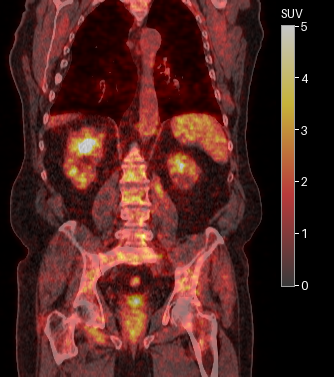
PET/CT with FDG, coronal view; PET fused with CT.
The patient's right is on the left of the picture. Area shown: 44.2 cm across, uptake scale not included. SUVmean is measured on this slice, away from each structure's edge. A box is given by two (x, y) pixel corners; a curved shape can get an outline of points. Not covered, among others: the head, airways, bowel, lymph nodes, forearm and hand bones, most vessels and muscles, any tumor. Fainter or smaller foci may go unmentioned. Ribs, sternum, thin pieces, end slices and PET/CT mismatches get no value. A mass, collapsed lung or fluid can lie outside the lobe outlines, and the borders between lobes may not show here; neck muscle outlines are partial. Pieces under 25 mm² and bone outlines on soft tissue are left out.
The plane lies in the back part of the trunk.
On this slice:
- Left kidney: (167, 156)-(199, 188); SUVmean 2.4
- Right kidney: (63, 128)-(103, 188); SUVmean 3.1
- Liver: (49, 116)-(76, 127); SUVmean 1.7
- Left lower lobe: (154, 51)-(222, 123); SUVmean 0.7
- Right lower lobe: (51, 45)-(135, 123); SUVmean 0.6
- Left upper lobe: (147, 0)-(203, 65); SUVmean 0.5
- Right upper lobe: (72, 0)-(131, 59); SUVmean 0.4
- Spleen: (171, 114)-(227, 164); SUVmean 2.4
- Aorta: (138, 28)-(160, 142); SUVmean 1.6
- Left gluteus medius: (212, 246)-(232, 307); SUVmean 1.2
- Right gluteus medius: (38, 233)-(70, 316); SUVmean 0.8
- Left gluteus minimus: (197, 264)-(213, 308); SUVmean 1.2
- Right gluteus minimus: outline (75, 263) (78, 263) (81, 268) (78, 288) (67, 307) (57, 308) (62, 305) (65, 299) (69, 278); SUVmean 0.7
- Left iliopsoas: outline (153, 174) (173, 206) (175, 216) (173, 241) (175, 245) (178, 246) (186, 238) (198, 238) (201, 240) (201, 247) (190, 254) (182, 265) (174, 263) (171, 248) (165, 243) (155, 224) (151, 198) (151, 178); SUVmean 1.3
- Right psoas: (94, 173)-(117, 228); SUVmean 0.9
- Right iliopsoas: (77, 227)-(99, 250)
- Left ilium and acetabulum: outline (208, 227) (213, 227) (217, 231) (223, 243) (213, 249) (199, 268) (195, 287) (195, 295) (199, 305) (182, 303) (168, 315) (171, 317) (172, 322) (169, 320) (167, 323) (162, 323) (169, 296) (174, 288) (175, 270) (177, 266) (188, 263) (197, 251) (204, 247) (205, 234); SUVmean 1.7
- Left inferior pubic (ischiopubic) ramus: (143, 336)-(153, 348)
- Right ilium and acetabulum: outline (68, 219) (75, 223) (74, 232) (79, 245) (90, 253) (91, 251) (96, 255) (99, 253) (100, 269) (99, 275) (95, 279) (95, 292) (102, 309) (103, 327) (88, 325) (86, 323) (89, 318) (88, 311) (74, 303) (80, 286) (80, 276) (82, 275) (82, 255) (72, 245) (68, 236) (58, 230) (60, 225); SUVmean 1.7
- Right inferior pubic (ischiopubic) ramus and ischium: (110, 336)-(121, 348)
- Sacrum: (100, 246)-(154, 271); SUVmean 2.3
- Left femur: (171, 300)-(217, 376); SUVmean 1.2
- Right femur: (44, 304)-(91, 365); SUVmean 1.1
- Left scapula: (211, 0)-(226, 8); SUVmean 1.4
- Right scapula: outline (52, 0) (72, 1) (57, 11) (53, 38) (48, 53) (48, 67) (45, 69) (45, 82) (47, 85) (44, 91) (44, 69) (56, 12) (55, 4)
- Vertebrae (parts of 7 levels): (130, 0)-(146, 12) and (133, 13)-(144, 20) and (124, 146)-(142, 160) and (120, 165)-(148, 181) and (119, 188)-(150, 205) and (121, 208)-(148, 224) and (115, 229)-(152, 245); SUVmean 2.5
- Right ribs: (92, 0)-(103, 5) and (121, 0)-(127, 3) and (77, 17)-(82, 25) and (69, 34)-(73, 42) and (63, 47)-(68, 55) and (60, 60)-(67, 68) and (55, 73)-(61, 83) and (49, 92)-(53, 100) and (43, 114)-(47, 125) and (38, 141)-(42, 149) and (41, 169)-(45, 179)
- Left ribs: (183, 0)-(190, 5) and (196, 15)-(201, 23) and (202, 32)-(206, 38) and (204, 43)-(208, 50) and (205, 56)-(211, 63) and (209, 69)-(215, 80) and (214, 90)-(219, 100) and (223, 114)-(227, 127) and (228, 143)-(231, 149) and (228, 173)-(231, 181)
Increased uptake in or close to the left kidney lies at (175, 159)-(183, 170); peak above SUV 5, the top of the scale. Increased uptake in or close to the right kidney lies at (71, 169)-(75, 173) and (77, 139)-(95, 153); brightest of these: peak above SUV 5, the top of the scale.
There is increased uptake at (131, 298)-(139, 303) (peak above SUV 5, the top of the scale).